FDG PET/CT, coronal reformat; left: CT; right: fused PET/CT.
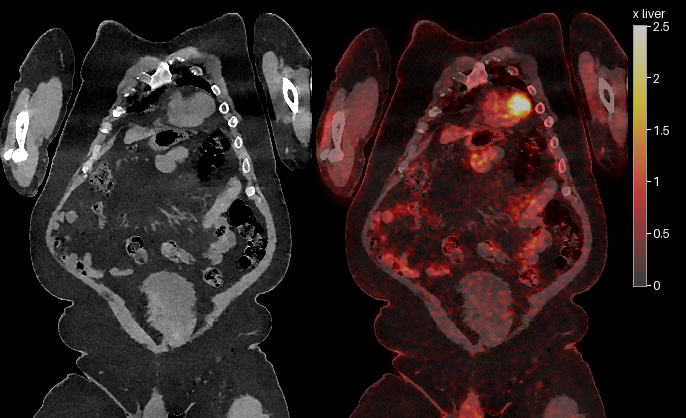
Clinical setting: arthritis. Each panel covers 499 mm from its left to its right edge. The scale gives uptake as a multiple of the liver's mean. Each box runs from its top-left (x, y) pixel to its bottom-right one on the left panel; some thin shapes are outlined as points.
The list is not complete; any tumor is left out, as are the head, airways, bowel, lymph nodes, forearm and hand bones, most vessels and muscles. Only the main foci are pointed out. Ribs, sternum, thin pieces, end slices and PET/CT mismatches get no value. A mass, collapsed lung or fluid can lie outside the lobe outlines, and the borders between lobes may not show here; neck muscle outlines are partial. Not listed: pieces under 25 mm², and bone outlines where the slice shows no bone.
The plane lies in the front part of the trunk.
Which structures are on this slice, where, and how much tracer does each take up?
Urinary bladder (149, 273) to (193, 329): peak uptake 0.9 times the liver's mean. Liver, (123, 124) to (153, 142), mean uptake on this slice 0.7 times the whole liver's mean. Right middle lobe: outline (159, 88) (162, 89) (160, 93) (145, 108) (137, 110) (126, 109) (134, 104) (135, 101) (141, 101) (151, 94) (152, 91). The left upper lobe is at (177, 71) to (211, 90). The stomach is at (147, 128) to (187, 149), mean uptake 0.5 times the liver's. Myocardium (196, 95) to (213, 115): mean uptake 2.3 times the liver's. The right ventricle is at (169, 94) to (201, 124), mean uptake 0.9 times the liver's. Left humerus, (283, 75) to (298, 112), mean uptake 0.2 times the liver's. The right humerus is at (12, 109) to (28, 160), mean uptake 0.3 times the liver's. Sternum: (149, 63) to (170, 88). Right rib at (113, 111) to (115, 115). Left ribs: (193, 68) to (199, 74) and (211, 85) to (218, 95) and (218, 104) to (227, 114) and (228, 116) to (236, 127) and (235, 138) to (241, 148) and (242, 159) to (248, 172) and (251, 188) to (253, 194).